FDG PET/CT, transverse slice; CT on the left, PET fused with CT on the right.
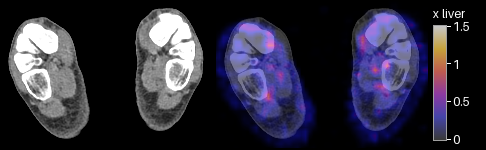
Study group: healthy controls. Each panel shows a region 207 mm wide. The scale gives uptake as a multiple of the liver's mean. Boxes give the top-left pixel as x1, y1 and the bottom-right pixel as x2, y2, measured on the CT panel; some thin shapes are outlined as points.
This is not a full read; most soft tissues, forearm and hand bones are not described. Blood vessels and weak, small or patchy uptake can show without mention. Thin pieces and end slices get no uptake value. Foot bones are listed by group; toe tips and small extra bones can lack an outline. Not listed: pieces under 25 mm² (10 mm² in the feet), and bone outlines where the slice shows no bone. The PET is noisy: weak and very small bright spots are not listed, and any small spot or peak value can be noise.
Ankle or foot level.
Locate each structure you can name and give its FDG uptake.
Outlined structures:
- Left metatarsal bones: x1=159 y1=13 x2=168 y2=19
- Left tarsal bones: x1=150 y1=14 x2=194 y2=89; mean uptake 0.2 times the liver's
- Right tarsal bones: x1=14 y1=23 x2=58 y2=98; mean uptake 0.2 times the liver's